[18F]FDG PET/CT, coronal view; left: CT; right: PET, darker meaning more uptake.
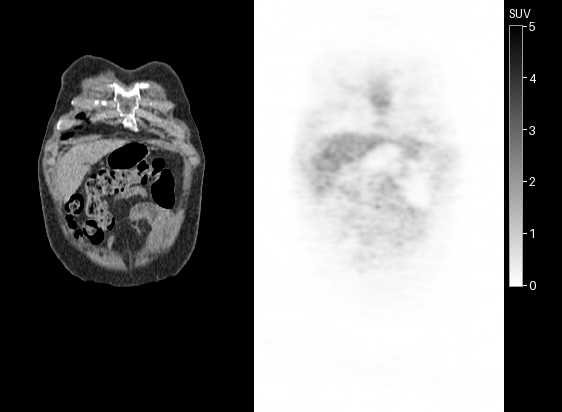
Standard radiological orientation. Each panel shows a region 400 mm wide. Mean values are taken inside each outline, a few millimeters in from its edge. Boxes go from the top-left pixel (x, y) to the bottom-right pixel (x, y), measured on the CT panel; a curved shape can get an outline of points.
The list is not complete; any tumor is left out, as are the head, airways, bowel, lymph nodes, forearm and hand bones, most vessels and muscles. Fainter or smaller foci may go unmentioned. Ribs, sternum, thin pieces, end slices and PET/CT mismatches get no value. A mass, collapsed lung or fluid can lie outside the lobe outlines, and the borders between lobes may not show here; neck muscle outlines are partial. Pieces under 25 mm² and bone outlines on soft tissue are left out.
The plane lies in the front part of the trunk.
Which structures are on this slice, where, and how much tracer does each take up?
Outlined structures:
- Liver: (56, 140) to (128, 201); SUVmean 1.6
- Right middle lobe: (63, 135) to (71, 138) and (80, 114) to (83, 117)
- Stomach: (106, 142) to (149, 169); SUVmean 0.3
- Sternum: (114, 84) to (139, 126)